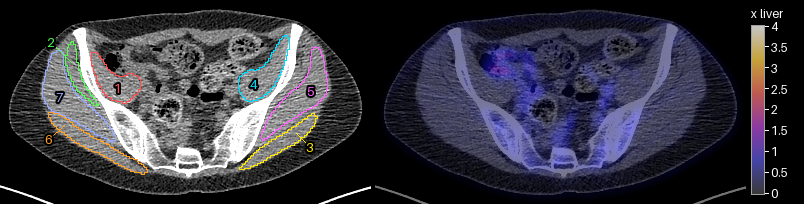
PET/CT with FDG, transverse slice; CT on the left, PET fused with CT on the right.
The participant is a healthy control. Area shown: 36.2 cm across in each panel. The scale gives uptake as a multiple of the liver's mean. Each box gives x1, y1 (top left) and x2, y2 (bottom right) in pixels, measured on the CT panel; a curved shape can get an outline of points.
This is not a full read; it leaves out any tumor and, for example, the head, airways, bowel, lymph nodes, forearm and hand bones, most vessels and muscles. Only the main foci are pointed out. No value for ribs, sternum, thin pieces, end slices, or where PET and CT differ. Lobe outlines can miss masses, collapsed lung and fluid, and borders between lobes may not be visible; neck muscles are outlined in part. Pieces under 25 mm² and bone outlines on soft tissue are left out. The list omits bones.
Pelvis.
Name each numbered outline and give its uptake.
1: right iliopsoas, mean uptake 0.3 times the liver's
2: right gluteus minimus, mean uptake 0.2 times the liver's
3: left gluteus maximus, mean uptake 0.2 times the liver's
4: left iliopsoas, mean uptake 0.2 times the liver's
5: left gluteus medius, mean uptake 0.2 times the liver's
6: right gluteus maximus, mean uptake 0.2 times the liver's
7: right gluteus medius, mean uptake 0.2 times the liver's
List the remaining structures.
Right iliac artery: x1=139 y1=76 x2=147 y2=85
Left iliac vein: x1=225 y1=84 x2=238 y2=97
Right iliac vein: x1=141 y1=86 x2=149 y2=92
Left gluteus minimus: outline 302,36 310,46 306,71 295,88 281,95 295,71 296,46; mean uptake 0.2 times the liver's